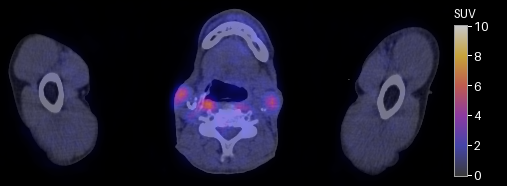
PET/CT with FDG, axial view; PET fused with CT.
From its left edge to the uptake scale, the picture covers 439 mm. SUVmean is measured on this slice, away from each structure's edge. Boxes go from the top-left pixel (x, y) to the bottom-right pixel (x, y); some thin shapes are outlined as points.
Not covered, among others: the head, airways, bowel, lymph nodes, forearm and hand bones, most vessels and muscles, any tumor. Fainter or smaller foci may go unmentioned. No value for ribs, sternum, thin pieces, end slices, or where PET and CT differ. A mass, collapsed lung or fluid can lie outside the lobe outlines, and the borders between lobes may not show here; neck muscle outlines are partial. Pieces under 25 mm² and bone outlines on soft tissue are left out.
Level of the middle cervical spine.
Structures:
- Left humerus: (377, 73) to (404, 119); mean SUV 0.5
- Right humerus: (39, 72) to (63, 113); mean SUV 0.5
- Cervical vertebra: (198, 109) to (257, 161); mean SUV 2.0
There is a focus of increased uptake at the level of the middle of the neck, right of the midline, next to the spine (SUV up to 6.0 here), at (188, 96) to (216, 117). There is a focus of increased uptake at the level of the middle of the neck, far right of the midline (SUV up to 5.5 here), at (174, 87) to (188, 105). There is a focus of increased uptake at the level of the middle of the neck, far left of the midline (SUV up to 5.0 here), at (265, 95) to (277, 110). A focus of increased uptake lies at the level of the middle of the neck, left of the midline, next to the spine, at (234, 102) to (249, 111); SUV up to 3.7 here. Uptake next to a vertebra can come from degenerative change or muscle, though infection, inflammation or a tumor can look alike.